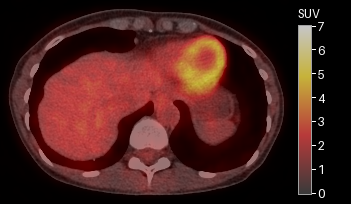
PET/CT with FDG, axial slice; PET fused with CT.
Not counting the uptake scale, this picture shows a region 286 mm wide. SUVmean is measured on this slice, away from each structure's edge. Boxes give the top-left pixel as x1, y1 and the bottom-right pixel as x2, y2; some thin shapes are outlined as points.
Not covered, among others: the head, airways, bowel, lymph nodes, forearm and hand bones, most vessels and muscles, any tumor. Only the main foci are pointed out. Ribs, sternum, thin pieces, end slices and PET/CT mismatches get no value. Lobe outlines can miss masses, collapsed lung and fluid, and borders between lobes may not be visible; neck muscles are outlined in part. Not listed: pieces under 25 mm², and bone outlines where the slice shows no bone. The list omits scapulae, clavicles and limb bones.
Lower chest and upper abdomen.
Structures:
Liver: x1=37 y1=52 x2=165 y2=160; SUVmean about 2.3
Left lower lobe: x1=171 y1=59 x2=266 y2=171; SUVmean about 0.5, well below the liver
Right lower lobe: outline 61,41 91,42 97,47 81,52 47,75 34,110 42,142 47,149 70,161 69,164 62,158 57,162 47,157 29,124 29,96 35,73 47,52 and outline 149,104 152,105 152,111 141,115 130,126 127,143 120,157 115,161 96,160 107,155 117,143 121,121 and x1=93 y1=164 x2=106 y2=167 and x1=78 y1=162 x2=84 y2=167; SUVmean about 0.5, well below the liver
Right middle lobe: x1=64 y1=28 x2=133 y2=51; SUVmean about 0.4, well below the liver
Left upper lobe: x1=221 y1=39 x2=251 y2=63
Spleen: x1=197 y1=119 x2=231 y2=143; SUVmean about 1.7, below the liver
Stomach: x1=191 y1=88 x2=231 y2=121; SUVmean about 1.5, below the liver
Myocardium: x1=183 y1=36 x2=227 y2=86; peak SUV 5.1 in this picture
Left ventricle: x1=194 y1=42 x2=220 y2=72; SUVmean about 2.9, above the liver
Right ventricle: x1=158 y1=38 x2=200 y2=72; SUVmean about 2.6, similar to the liver
Aorta: x1=155 y1=102 x2=179 y2=126; SUVmean about 1.8, below the liver
Inferior vena cava: x1=121 y1=95 x2=140 y2=109
Left deep back muscles: x1=154 y1=169 x2=202 y2=189; SUVmean about 0.9
Right deep back muscles: x1=101 y1=167 x2=145 y2=189; SUVmean about 1.0
Vertebrae (parts of two levels): x1=130 y1=120 x2=166 y2=148 and x1=130 y1=158 x2=137 y2=162 and x1=159 y1=158 x2=168 y2=162 and x1=129 y1=163 x2=169 y2=182
Right ribs: x1=46 y1=36 x2=63 y2=49 and x1=31 y1=64 x2=39 y2=75 and x1=24 y1=88 x2=30 y2=101 and x1=26 y1=112 x2=28 y2=127 and x1=38 y1=149 x2=51 y2=164 and x1=83 y1=172 x2=97 y2=175
Left ribs: x1=243 y1=45 x2=254 y2=57 and x1=260 y1=68 x2=267 y2=78 and x1=266 y1=90 x2=270 y2=101 and x1=268 y1=116 x2=270 y2=131 and x1=248 y1=150 x2=257 y2=164 and x1=200 y1=172 x2=214 y2=177